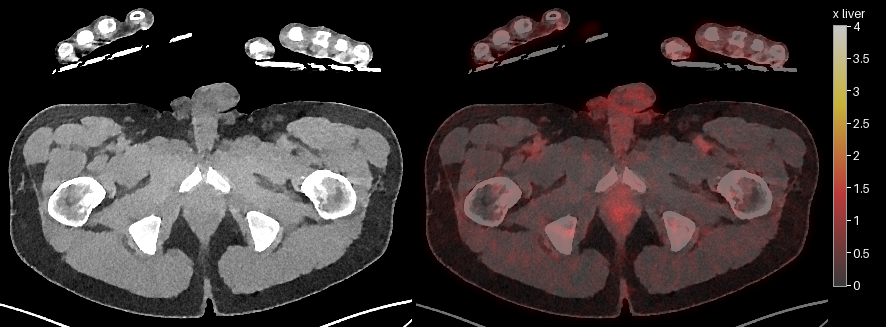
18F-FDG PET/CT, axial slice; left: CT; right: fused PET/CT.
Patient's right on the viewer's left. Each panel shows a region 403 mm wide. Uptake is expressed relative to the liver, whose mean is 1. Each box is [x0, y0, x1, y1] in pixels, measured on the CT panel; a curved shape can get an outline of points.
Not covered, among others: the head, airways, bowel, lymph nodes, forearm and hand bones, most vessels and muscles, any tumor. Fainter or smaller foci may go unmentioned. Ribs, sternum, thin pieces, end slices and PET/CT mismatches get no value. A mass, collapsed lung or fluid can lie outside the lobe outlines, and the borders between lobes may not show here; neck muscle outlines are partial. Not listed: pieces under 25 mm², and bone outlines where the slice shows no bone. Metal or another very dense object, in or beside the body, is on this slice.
Pelvis.
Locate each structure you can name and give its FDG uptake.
Left gluteus maximus, [222, 221, 358, 291], mean uptake 0.2 times the liver's. Right gluteus maximus, [48, 226, 189, 294], mean uptake 0.3 times the liver's. Left iliopsoas, [294, 152, 313, 173], mean uptake 0.2 times the liver's. Right iliopsoas [91, 155, 110, 179]: mean uptake 0.3 times the liver's. The left ischium is at [246, 211, 279, 252], mean uptake 0.5 times the liver's. Left pubic bone, [208, 167, 231, 199], mean uptake 0.6 times the liver's. Right ischium, [129, 217, 160, 255], mean uptake 0.5 times the liver's. Right pubic bone at [177, 168, 200, 196]. The left femur is at [300, 168, 356, 218], mean uptake 0.3 times the liver's. Right femur, [48, 176, 105, 225], mean uptake 0.3 times the liver's.